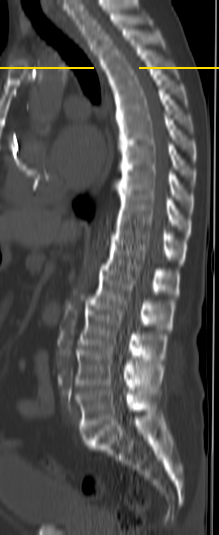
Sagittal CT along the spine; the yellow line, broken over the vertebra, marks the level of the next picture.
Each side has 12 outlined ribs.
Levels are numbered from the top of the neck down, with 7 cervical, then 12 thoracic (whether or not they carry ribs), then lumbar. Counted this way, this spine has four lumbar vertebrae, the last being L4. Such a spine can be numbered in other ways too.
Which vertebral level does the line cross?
The line crosses the T4 vertebral body.
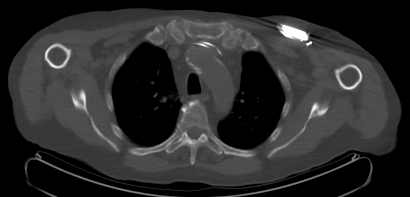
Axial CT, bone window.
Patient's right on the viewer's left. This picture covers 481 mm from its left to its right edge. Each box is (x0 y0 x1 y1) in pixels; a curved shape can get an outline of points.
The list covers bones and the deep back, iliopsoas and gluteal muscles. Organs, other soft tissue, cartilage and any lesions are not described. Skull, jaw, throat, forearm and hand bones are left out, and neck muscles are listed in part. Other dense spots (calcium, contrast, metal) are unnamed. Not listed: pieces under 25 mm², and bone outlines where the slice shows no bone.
| Structure | Location |
|---|---|
| T4 vertebra | (180 102 208 128) and (187 143 201 163) |
| part of T5 | outline 184,132 192,140 196,140 201,134 204,134 209,143 218,147 220,153 216,153 203,142 187,142 173,151 167,152 166,149 |
| left 1st rib | (250 44 260 53) |
| left 2nd rib | (278 71 289 90) |
| left 3rd rib | (283 102 289 116) |
| left 4th rib | (269 128 280 142) |
| left 5th rib | outline 209,130 217,139 229,147 251,151 253,155 241,156 225,153 209,137 |
| right 1st rib | (146 35 161 45) |
| right 2nd rib | (109 54 125 77) |
| right 3rd rib | (107 95 112 111) |
| right 4th rib | (112 125 122 138) |
| right 5th rib | outline 178,126 180,129 178,137 164,149 142,155 130,152 134,148 150,148 161,144 175,132 |
| sternum | (182 20 227 46) |
| left clavicle | (221 32 237 47) |
| right clavicle | (168 21 186 42) |
| left humerus | (334 62 361 89) |
| right humerus | (45 42 71 69) |
| left scapula | outline 316,100 328,102 325,112 311,120 292,141 269,156 269,152 274,147 288,141 303,127 |
| right scapula | outline 81,87 85,91 86,107 95,125 105,136 115,141 118,150 97,133 88,116 75,106 70,92 72,88 |
| left deep back muscles | (198 148 220 162) |
| right deep back muscles | (166 148 188 162) |